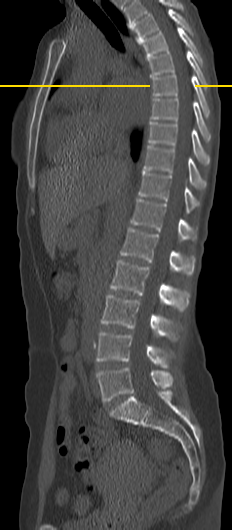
The yellow line on this side view shows where the following axial slice lies.
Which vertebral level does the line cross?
The line crosses the T7 vertebral body.
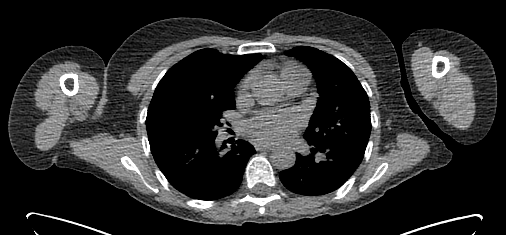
CT, axial slice, soft-tissue window.
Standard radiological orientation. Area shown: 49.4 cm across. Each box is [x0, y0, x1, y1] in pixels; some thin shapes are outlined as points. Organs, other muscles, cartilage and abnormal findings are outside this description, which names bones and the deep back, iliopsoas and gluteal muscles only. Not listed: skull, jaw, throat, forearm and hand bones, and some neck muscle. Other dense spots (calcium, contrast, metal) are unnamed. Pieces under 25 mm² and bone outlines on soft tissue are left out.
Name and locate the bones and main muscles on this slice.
Labeled structures:
- Part of T6: [259, 207, 264, 213]
- T7 vertebra: [247, 157, 275, 186] and [233, 195, 279, 205]
- Left 3rd rib: [336, 55, 353, 68]
- Left 4th rib: [362, 83, 372, 96]
- Left 5th rib: [371, 112, 376, 126]
- Left 6th rib: [365, 141, 372, 160]
- Left 7th rib: [336, 178, 353, 197]
- Right 3rd rib: [153, 70, 165, 88]
- Right 4th rib: [140, 107, 145, 122]
- Right 5th rib: [142, 137, 149, 154]
- Right 6th rib: [156, 170, 167, 188]
- Right 7th rib: [188, 200, 212, 208]
- Sternum: [238, 42, 274, 54]
- Left humerus: [432, 56, 449, 77]
- Right humerus: [60, 73, 78, 95]
- Left scapula: [360, 163, 387, 190]
- Right scapula: [121, 156, 157, 191]
- Left deep back muscles: [268, 201, 304, 214]
- Right deep back muscles: [222, 203, 256, 216]